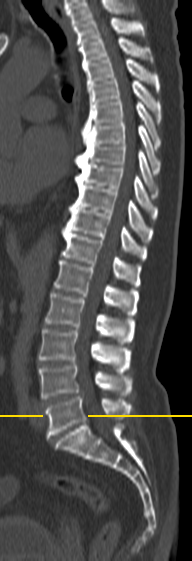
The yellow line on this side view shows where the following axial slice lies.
Level: L5.
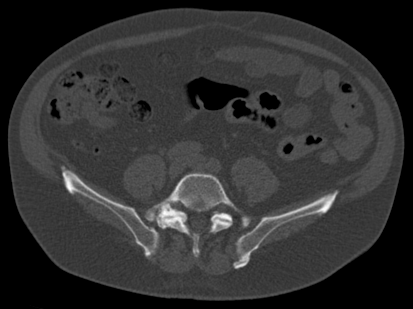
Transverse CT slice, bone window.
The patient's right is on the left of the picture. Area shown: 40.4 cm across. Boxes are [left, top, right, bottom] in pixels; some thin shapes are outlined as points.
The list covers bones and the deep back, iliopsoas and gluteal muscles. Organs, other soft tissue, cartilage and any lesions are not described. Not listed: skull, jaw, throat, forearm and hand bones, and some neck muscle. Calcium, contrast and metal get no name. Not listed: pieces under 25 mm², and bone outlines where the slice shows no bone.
| Structure | Location |
|---|---|
| L5 vertebra | [154, 174, 236, 211] and [163, 217, 189, 233] and [211, 220, 230, 231] and [193, 234, 198, 254] |
| left ilium | outline 334,191 338,193 326,213 308,214 282,223 250,252 246,265 234,268 237,238 252,231 263,217 284,214 |
| right ilium | outline 62,166 103,197 133,207 139,219 158,232 158,247 153,259 145,256 133,232 113,211 76,191 70,193 66,190 |
| sacrum | [145, 209, 166, 223] and [242, 215, 250, 227] |
| left deep back muscles | [205, 237, 232, 273] |
| right deep back muscles | [160, 232, 192, 271] |
| left gluteus medius | [267, 218, 313, 243] |
| right gluteus medius | outline 77,195 115,214 129,236 83,211 74,202 |
| left psoas | [231, 158, 275, 200] |
| right psoas | [123, 155, 164, 197] |
| right iliacus | [103, 192, 118, 199] |